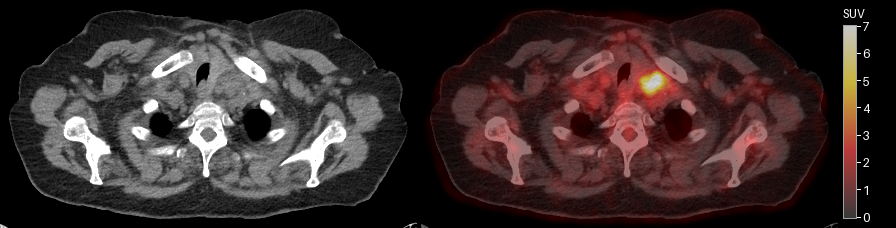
PET/CT with FDG, transverse slice; left: CT; right: fused PET/CT.
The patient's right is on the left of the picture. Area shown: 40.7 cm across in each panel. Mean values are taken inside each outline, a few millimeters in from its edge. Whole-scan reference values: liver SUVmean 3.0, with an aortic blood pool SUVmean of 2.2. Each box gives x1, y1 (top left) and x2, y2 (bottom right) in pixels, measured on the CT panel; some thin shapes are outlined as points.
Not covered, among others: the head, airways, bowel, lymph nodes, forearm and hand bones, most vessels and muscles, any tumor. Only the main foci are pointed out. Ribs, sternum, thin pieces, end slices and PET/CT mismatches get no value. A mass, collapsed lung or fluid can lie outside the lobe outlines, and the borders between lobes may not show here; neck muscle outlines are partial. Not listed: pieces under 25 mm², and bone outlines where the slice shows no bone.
Level of the thoracic inlet.
Left upper lobe: x1=247 y1=110 x2=267 y2=137. Right upper lobe: x1=151 y1=115 x2=169 y2=134. The left thyroid lobe is at x1=208 y1=50 x2=225 y2=87, SUVmean 1.4, below the liver. The right thyroid lobe is at x1=188 y1=51 x2=207 y2=80. Left deep back muscles, x1=212 y1=148 x2=239 y2=175, SUVmean 0.8. Right deep back muscles, x1=173 y1=145 x2=201 y2=175, SUVmean 0.9. Left clavicle x1=235 y1=57 x2=267 y2=83: SUVmean 0.9. The right clavicle is at x1=152 y1=52 x2=190 y2=78, SUVmean 0.9. Left scapula outline 331,121 341,123 345,136 325,147 317,170 318,183 310,186 307,184 311,175 309,162 305,159 287,161 308,146: SUVmean 1.4. Right scapula, outline 75,116 84,119 89,130 108,145 109,152 97,163 101,180 98,184 90,180 91,169 84,144 64,135 66,122, SUVmean 1.2. Vertebrae (parts of two levels) x1=193 y1=102 x2=221 y2=116 and x1=188 y1=119 x2=226 y2=175: SUVmean 1.4. Right ribs at x1=144 y1=101 x2=157 y2=113 and x1=182 y1=118 x2=192 y2=126 and x1=133 y1=127 x2=150 y2=139 and x1=158 y1=148 x2=172 y2=152. The left ribs are at x1=259 y1=100 x2=273 y2=114 and x1=224 y1=117 x2=229 y2=123 and x1=266 y1=129 x2=284 y2=141.
There is a focus of increased uptake in the lower neck, left of the midline, next to the left thyroid lobe (peak above SUV 7, the top of the scale), at x1=219 y1=72 x2=244 y2=93.